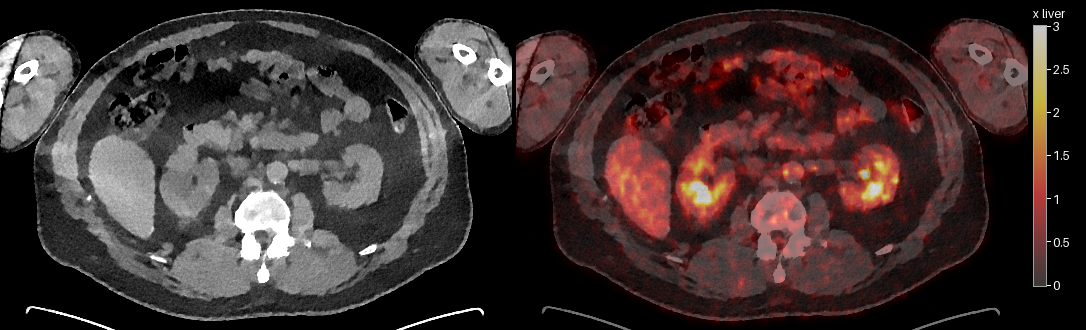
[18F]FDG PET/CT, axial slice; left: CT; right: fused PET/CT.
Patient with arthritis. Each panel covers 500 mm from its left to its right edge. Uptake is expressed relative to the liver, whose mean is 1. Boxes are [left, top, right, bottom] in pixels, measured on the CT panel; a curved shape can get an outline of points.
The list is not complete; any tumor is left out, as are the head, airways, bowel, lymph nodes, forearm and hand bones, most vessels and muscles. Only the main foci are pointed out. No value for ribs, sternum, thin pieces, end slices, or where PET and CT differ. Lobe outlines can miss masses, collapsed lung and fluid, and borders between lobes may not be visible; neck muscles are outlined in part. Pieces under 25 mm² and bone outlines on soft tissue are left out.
Abdomen.
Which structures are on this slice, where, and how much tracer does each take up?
Left kidney, [324, 144, 383, 207], mean uptake 1.5 times the liver's. Right kidney [158, 145, 217, 216]: mean uptake 1.9 times the liver's. Liver, [89, 136, 154, 236], here 1.0 times the whole liver's mean. Pancreas [207, 119, 243, 147]: mean uptake 0.5 times the liver's. Aorta [267, 161, 287, 183]: mean uptake 0.9 times the liver's. Inferior vena cava [227, 156, 248, 170]: mean uptake 0.5 times the liver's. Left deep back muscles, [272, 245, 350, 291], mean uptake 0.2 times the liver's. The right deep back muscles are at [177, 248, 254, 294], mean uptake 0.2 times the liver's. Left psoas, [292, 194, 311, 231], mean uptake 0.3 times the liver's. The right psoas is at [215, 203, 233, 234], mean uptake 0.4 times the liver's. Vertebrae (parts of two levels), [235, 191, 310, 258] and [268, 243, 279, 258] and [248, 245, 259, 258] and [257, 263, 268, 282], mean uptake 0.6 times the liver's. Right rib at [151, 255, 165, 262]. Left rib at [360, 245, 376, 254].
Increased uptake in or close to the left kidney lies at [344, 170, 353, 179], [346, 182, 366, 198] and [359, 162, 367, 169]; highest among them: peak above 3 times the liver's mean, the top of the scale. On PET there is increased uptake at [167, 181, 196, 204] and [198, 189, 203, 197], in or next to the right kidney (highest among them: peak above 3 times the liver's mean, the top of the scale).